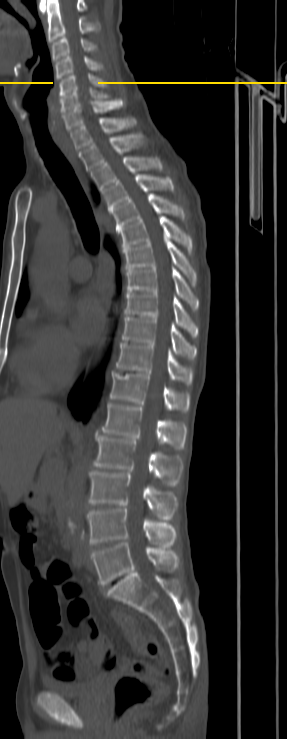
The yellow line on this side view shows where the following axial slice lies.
Level: C5.
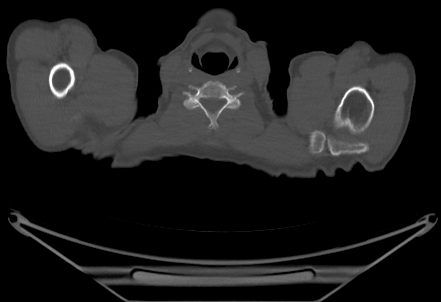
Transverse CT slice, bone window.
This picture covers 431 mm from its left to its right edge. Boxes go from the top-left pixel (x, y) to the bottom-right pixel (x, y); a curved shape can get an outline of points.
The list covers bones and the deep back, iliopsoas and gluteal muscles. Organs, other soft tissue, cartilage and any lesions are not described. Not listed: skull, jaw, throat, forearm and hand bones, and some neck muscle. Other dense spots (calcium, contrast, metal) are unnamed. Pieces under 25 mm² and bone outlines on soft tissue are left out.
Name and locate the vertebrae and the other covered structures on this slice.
Structures:
C5: outline (207, 82) (235, 87) (228, 91) (230, 95) (242, 93) (237, 107) (226, 107) (219, 113) (215, 128) (209, 127) (210, 119) (200, 107) (187, 108) (184, 105) (187, 96) (183, 93) (194, 95) (197, 92) (189, 86) (200, 87)
Left clavicle: (310, 131) to (325, 152)
Left humerus: (332, 85) to (374, 137)
Right humerus: (48, 61) to (74, 98)
Left scapula: (326, 128) to (368, 155)